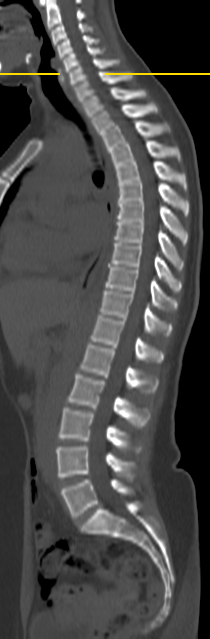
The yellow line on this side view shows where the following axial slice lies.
The line crosses the C6 vertebral body.
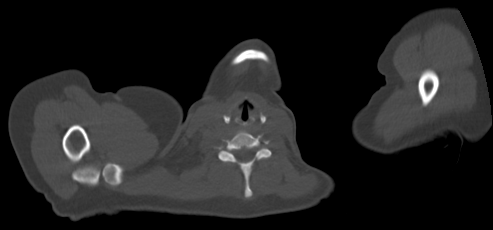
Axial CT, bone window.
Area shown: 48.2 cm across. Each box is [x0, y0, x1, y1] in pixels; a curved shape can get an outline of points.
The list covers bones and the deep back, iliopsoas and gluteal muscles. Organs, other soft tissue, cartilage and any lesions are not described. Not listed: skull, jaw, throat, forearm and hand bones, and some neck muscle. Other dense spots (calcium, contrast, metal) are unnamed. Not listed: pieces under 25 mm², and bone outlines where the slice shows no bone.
On this slice:
- C6 vertebra: [222, 133, 261, 149] and [256, 153, 271, 158] and [219, 156, 235, 161]
- Part of C7: [239, 159, 254, 195] and [219, 150, 234, 157] and [256, 149, 271, 155]
- Right clavicle: [103, 164, 124, 184]
- Left humerus: [418, 68, 438, 106]
- Right humerus: [62, 124, 90, 165]
- Right scapula: [72, 157, 100, 186]
- Left deep back muscles (part): [253, 167, 277, 191]
- Right deep back muscles (part): [210, 165, 238, 191]